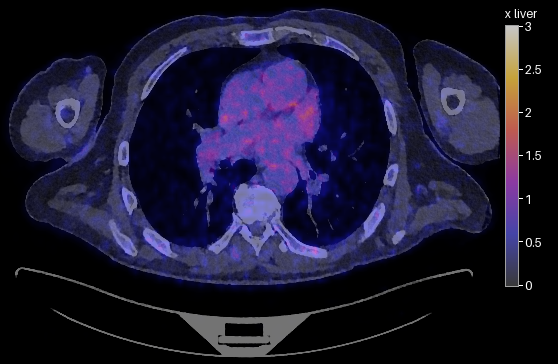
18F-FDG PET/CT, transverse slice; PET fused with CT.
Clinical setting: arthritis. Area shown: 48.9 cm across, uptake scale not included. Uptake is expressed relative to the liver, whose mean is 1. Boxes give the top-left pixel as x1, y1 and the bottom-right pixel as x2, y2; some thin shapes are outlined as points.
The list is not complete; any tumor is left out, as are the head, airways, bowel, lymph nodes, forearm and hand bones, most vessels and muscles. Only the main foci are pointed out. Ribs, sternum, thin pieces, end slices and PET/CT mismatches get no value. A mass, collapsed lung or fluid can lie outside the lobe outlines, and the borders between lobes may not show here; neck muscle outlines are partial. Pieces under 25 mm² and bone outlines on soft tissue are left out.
Chest.
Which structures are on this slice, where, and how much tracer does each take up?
On this slice:
Left lower lobe: x1=283 y1=176 x2=377 y2=246; mean uptake 0.2 times the liver's
Right lower lobe: x1=138 y1=161 x2=256 y2=246; mean uptake 0.2 times the liver's
Right middle lobe: x1=190 y1=133 x2=199 y2=158
Left upper lobe: x1=280 y1=44 x2=389 y2=196; mean uptake 0.2 times the liver's
Right upper lobe: x1=129 y1=47 x2=259 y2=198; mean uptake 0.1 times the liver's
Left atrium: x1=254 y1=123 x2=301 y2=153; mean uptake 0.8 times the liver's
Aorta: x1=224 y1=79 x2=266 y2=117 and x1=263 y1=162 x2=297 y2=193; mean uptake 0.8 times the liver's
Main pulmonary artery: x1=265 y1=60 x2=304 y2=105; mean uptake 0.8 times the liver's
Pulmonary artery: x1=208 y1=126 x2=248 y2=158
Left deep back muscles: x1=262 y1=243 x2=301 y2=267; mean uptake 0.3 times the liver's
Right deep back muscles: x1=214 y1=242 x2=253 y2=265; mean uptake 0.4 times the liver's
Left humerus: x1=441 y1=87 x2=464 y2=113; mean uptake 0.2 times the liver's
Right humerus: x1=55 y1=98 x2=79 y2=127; mean uptake 0.3 times the liver's
Left scapula: x1=395 y1=233 x2=403 y2=242
Right scapula: outline 111,222 116,225 121,234 131,240 136,255 126,252 118,244 111,229
Sternum: x1=240 y1=27 x2=272 y2=45
Vertebrae (parts of two levels): x1=234 y1=185 x2=279 y2=222 and x1=263 y1=223 x2=273 y2=236 and x1=240 y1=226 x2=250 y2=235 and x1=243 y1=236 x2=268 y2=255 and x1=279 y1=240 x2=287 y2=251
Right ribs: outline 183,48 185,50 181,56 162,71 148,93 142,98 143,89 155,69 and x1=119 y1=142 x2=128 y2=164 and x1=122 y1=188 x2=136 y2=213 and outline 235,214 240,219 240,226 232,234 228,244 219,252 204,253 204,248 213,245 229,230 and x1=143 y1=228 x2=176 y2=256
Left ribs: x1=322 y1=35 x2=358 y2=59 and x1=385 y1=100 x2=396 y2=133 and x1=383 y1=163 x2=398 y2=185 and x1=362 y1=203 x2=384 y2=241 and outline 276,214 279,214 283,226 293,237 303,245 324,249 327,256 302,255 290,249 283,236 273,227